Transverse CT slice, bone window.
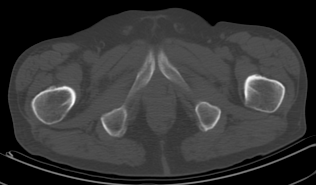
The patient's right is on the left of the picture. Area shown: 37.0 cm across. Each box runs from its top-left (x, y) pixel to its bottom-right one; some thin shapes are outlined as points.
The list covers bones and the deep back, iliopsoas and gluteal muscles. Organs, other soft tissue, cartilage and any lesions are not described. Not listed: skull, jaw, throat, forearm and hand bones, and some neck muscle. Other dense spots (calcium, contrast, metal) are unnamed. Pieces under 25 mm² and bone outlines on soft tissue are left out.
Pelvic level.
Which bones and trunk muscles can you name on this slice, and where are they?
The left ischium is at (195, 102) to (220, 131). Left pubic bone at (157, 50) to (187, 90). Right ischium: (101, 105) to (126, 136). The right pubic bone is at outline (149, 51) (153, 55) (154, 70) (146, 84) (129, 97) (129, 92). Left femur: (243, 74) to (285, 112). Right femur at (30, 85) to (76, 124). Left gluteus maximus: (183, 119) to (283, 160). Right gluteus maximus: (36, 129) to (143, 164). Left iliopsoas at (237, 59) to (253, 76). Right iliopsoas: (59, 63) to (80, 84).